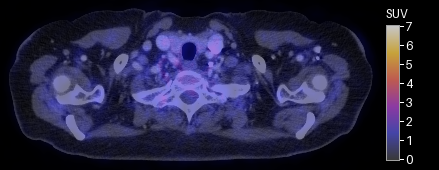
PET/CT with FDG, axial slice; PET fused with CT.
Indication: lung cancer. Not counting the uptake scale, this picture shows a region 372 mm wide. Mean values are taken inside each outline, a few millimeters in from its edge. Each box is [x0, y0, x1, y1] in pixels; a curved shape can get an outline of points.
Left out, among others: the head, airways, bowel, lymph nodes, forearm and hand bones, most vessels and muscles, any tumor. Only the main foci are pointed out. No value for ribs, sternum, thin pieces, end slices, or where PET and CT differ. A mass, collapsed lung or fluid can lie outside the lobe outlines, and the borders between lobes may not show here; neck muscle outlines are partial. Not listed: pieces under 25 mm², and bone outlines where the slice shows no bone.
The slice passes through the thoracic inlet.
Structures:
Left thyroid lobe: [189, 34, 206, 53]
Right thyroid lobe: [170, 34, 188, 54]
Left deep back muscles: [194, 107, 221, 131]; SUVmean 0.8
Right deep back muscles: [154, 109, 183, 128]; SUVmean 0.8
Left clavicle: [253, 55, 266, 74]
Right clavicle: [113, 54, 127, 74]
Left humerus: [306, 72, 329, 94]
Right humerus: [51, 73, 76, 96]
Left scapula: [278, 81, 325, 106] and [296, 112, 314, 138]; SUVmean 0.8
Right scapula: [56, 84, 103, 107] and [66, 114, 83, 139]; SUVmean 0.8
Vertebrae (parts of two levels): [178, 70, 200, 77] and outline 202,78 207,91 223,97 223,102 204,103 189,120 178,106 154,105 171,91 174,80 190,84
Right rib: [131, 83, 169, 103]
Left rib: [212, 84, 249, 97]